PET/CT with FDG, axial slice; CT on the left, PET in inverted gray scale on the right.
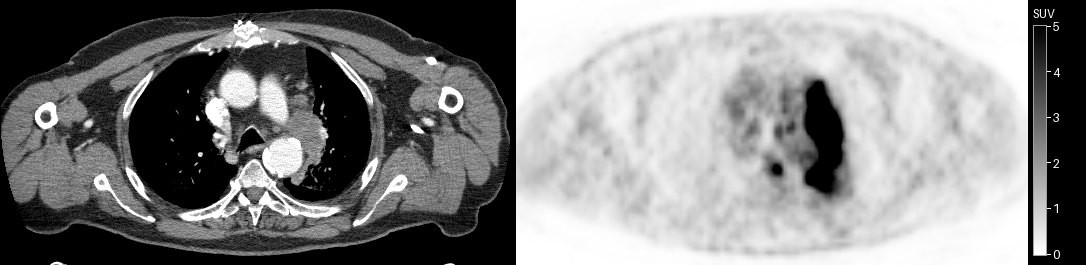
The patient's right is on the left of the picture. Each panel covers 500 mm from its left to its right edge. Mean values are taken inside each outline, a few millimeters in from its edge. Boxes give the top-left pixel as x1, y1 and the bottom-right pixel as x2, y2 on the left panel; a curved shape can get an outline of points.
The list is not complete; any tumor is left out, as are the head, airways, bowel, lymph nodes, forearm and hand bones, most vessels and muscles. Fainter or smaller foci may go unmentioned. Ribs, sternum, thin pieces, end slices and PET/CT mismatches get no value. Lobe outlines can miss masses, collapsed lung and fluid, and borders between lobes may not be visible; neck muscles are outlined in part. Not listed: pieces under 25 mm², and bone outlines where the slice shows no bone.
Thoracic level.
Outlined structures:
Left lower lobe: x1=284 y1=179 x2=296 y2=197 and x1=319 y1=195 x2=337 y2=200
Right lower lobe: x1=200 y1=178 x2=230 y2=206
Left upper lobe: x1=308 y1=49 x2=370 y2=194; SUVmean 0.7
Right upper lobe: x1=129 y1=52 x2=236 y2=208; SUVmean 0.7
Aorta: x1=263 y1=138 x2=302 y2=175 and x1=220 y1=70 x2=256 y2=106; SUVmean 2.4
Pulmonary artery: x1=260 y1=75 x2=290 y2=124; SUVmean 2.7
Left deep back muscles: x1=261 y1=210 x2=297 y2=231; SUVmean 1.0
Right deep back muscles: x1=214 y1=210 x2=250 y2=229; SUVmean 0.9
Left humerus: x1=438 y1=86 x2=462 y2=112; SUVmean 0.7
Right humerus: x1=35 y1=102 x2=57 y2=128; SUVmean 0.7
Left scapula: outline 398,174 403,174 406,177 404,187 385,195 364,221 355,224 357,219 364,217 374,207
Right scapula: outline 100,173 105,176 111,189 125,206 139,215 151,216 153,219 148,220 127,211 108,190 99,189 95,185 94,179
Sternum: x1=233 y1=22 x2=262 y2=47
Vertebrae (parts of two levels): x1=237 y1=161 x2=270 y2=186 and x1=260 y1=192 x2=288 y2=214 and x1=238 y1=193 x2=250 y2=205 and x1=221 y1=204 x2=239 y2=217 and x1=249 y1=209 x2=259 y2=225
Right ribs: outline 152,70 153,74 150,80 137,96 128,114 124,115 124,105 127,98 and x1=126 y1=165 x2=148 y2=198 and outline 233,181 238,186 238,192 216,217 186,220 178,215 204,209 218,202 229,193
Left ribs: outline 331,52 339,56 364,82 370,92 371,101 349,77 348,73 341,68 and x1=361 y1=158 x2=377 y2=188 and outline 271,182 279,191 300,204 311,207 337,206 340,209 333,214 317,217 293,214 270,191
Increased uptake in the chest, left of the midline, next to the left upper lobe and the aorta covers x1=290 y1=81 x2=326 y2=192 (peak above SUV 5, the top of the scale). There is a focus of increased uptake at the edge of the spine (peak above SUV 5, the top of the scale), at x1=257 y1=165 x2=264 y2=172.